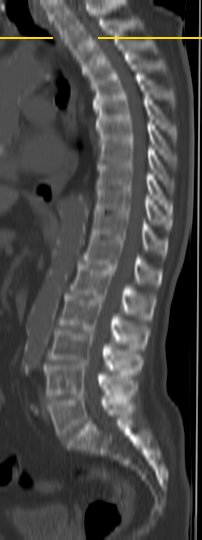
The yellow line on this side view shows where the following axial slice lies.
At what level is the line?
The line crosses the T2 vertebral body.
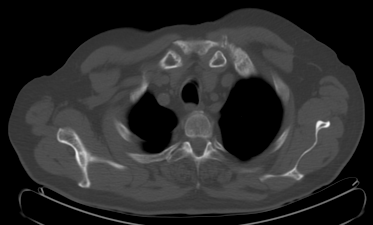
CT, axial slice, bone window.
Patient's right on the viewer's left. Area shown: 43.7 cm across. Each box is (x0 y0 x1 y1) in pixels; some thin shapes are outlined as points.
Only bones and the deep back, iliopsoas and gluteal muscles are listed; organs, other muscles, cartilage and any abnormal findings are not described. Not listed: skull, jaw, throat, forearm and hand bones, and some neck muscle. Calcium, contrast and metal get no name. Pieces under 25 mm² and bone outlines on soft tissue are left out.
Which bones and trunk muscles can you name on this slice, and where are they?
| Structure | Location |
|---|---|
| part of T1 | (194 112 201 114) |
| T2 | (185 115 211 137) and (190 153 199 166) |
| part of T3 | (197 142 224 161) and (168 142 192 162) |
| left rib 1 | (233 49 255 76) |
| left rib 2 | (273 77 288 101) |
| left rib 3 | (273 130 287 151) and (214 138 222 148) |
| left rib 4 | (241 168 259 172) |
| right rib 1 | (131 81 146 101) |
| right rib 2 | (117 122 130 140) |
| right rib 3 | outline 179,142 179,146 158,161 141,162 129,155 157,154 |
| sternum | (176 40 216 55) |
| left clavicle | (208 50 227 67) |
| right clavicle | (155 49 182 69) |
| left scapula | outline 318,120 328,121 329,125 318,131 315,144 300,158 297,166 304,175 299,179 291,176 271,176 262,179 260,176 263,174 281,174 296,163 302,153 313,143 315,123 |
| right scapula | outline 67,125 77,132 94,153 122,167 101,161 92,162 87,167 89,185 79,185 80,171 75,161 75,152 69,145 57,139 58,129 |
| left paraspinal muscles | (202 160 230 184) |
| right paraspinal muscles | (162 159 194 185) |